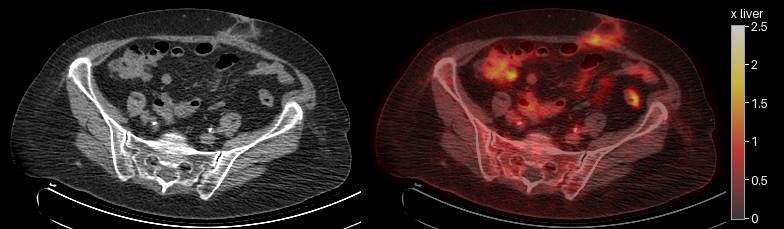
18F-FDG PET/CT, axial slice; CT on the left, PET fused with CT on the right.
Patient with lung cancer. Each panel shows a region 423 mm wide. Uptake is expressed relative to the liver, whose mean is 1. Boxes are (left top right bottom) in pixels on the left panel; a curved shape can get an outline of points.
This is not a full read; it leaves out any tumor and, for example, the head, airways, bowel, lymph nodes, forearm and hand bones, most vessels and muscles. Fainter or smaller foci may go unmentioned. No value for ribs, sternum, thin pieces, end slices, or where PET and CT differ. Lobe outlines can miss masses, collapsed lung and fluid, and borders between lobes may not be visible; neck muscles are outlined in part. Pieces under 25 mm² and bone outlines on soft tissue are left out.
Pelvic level.
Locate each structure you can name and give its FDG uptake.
Left iliac artery at (210 128 220 132). The right iliac artery is at (147 107 155 111). The left iliac vein is at (200 134 215 143). Right iliac vein: (141 110 151 121). Left deep back muscles: (172 186 188 194). Right deep back muscles at (136 177 159 191). Left gluteus maximus (223 167 262 189): mean uptake 0.3 times the liver's. The right gluteus maximus is at (75 131 110 170), mean uptake 0.3 times the liver's. Left gluteus medius, outline 295,127 299,129 299,137 292,151 252,164 229,177 231,168 243,154, mean uptake 0.3 times the liver's. Right gluteus medius, outline 68,82 75,85 106,128 109,138 107,149 72,112 67,93, mean uptake 0.4 times the liver's. Left iliacus: outline 277,115 275,125 268,132 249,142 226,147 226,143 231,139 266,126. Left psoas (218 113 239 136): mean uptake 0.3 times the liver's. Right psoas (127 95 145 115): mean uptake 0.5 times the liver's. Right iliacus at outline 97,92 124,117 122,123 108,114 99,101. The left ilium is at outline 290,101 296,103 301,110 299,122 240,153 219,185 207,198 202,198 198,187 204,175 215,168 221,153 242,147 274,128, mean uptake 0.5 times the liver's. Right ilium, outline 84,57 90,63 89,81 96,99 105,112 125,130 123,147 131,170 131,175 125,180 118,176 115,169 110,129 106,121 95,104 69,76 71,64, mean uptake 0.6 times the liver's. Sacrum (126 133 218 192): mean uptake 0.6 times the liver's.